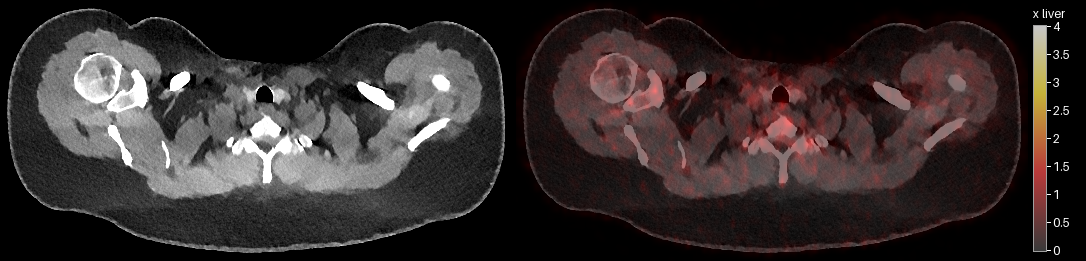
PET/CT with FDG, axial view; CT on the left, PET fused with CT on the right.
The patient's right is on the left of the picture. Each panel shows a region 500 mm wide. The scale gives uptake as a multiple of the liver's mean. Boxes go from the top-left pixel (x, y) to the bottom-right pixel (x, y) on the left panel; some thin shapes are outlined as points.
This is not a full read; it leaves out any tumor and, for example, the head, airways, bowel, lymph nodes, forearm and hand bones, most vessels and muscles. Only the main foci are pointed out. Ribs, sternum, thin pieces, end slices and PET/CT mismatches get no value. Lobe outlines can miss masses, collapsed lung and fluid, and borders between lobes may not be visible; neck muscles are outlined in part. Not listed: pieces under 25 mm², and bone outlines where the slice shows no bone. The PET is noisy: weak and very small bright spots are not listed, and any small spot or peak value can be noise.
The slice passes through the thoracic inlet.
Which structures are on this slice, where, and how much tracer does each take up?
Left thyroid lobe: (273, 88) to (287, 102). Right thyroid lobe at (244, 88) to (255, 102). Left deep back muscles at (274, 155) to (302, 180). Right deep back muscles at (232, 155) to (260, 179). Left clavicle: outline (351, 76) (360, 77) (377, 88) (393, 103) (393, 107) (382, 107) (365, 96) (351, 82). Right clavicle: (172, 68) to (194, 88). The left humerus is at (428, 68) to (455, 99). Right humerus at (73, 53) to (120, 104). Left scapula at outline (436, 122) (443, 122) (443, 124) (414, 148) (412, 153) (408, 153) (408, 145) (411, 140) (415, 139) (422, 129) and (402, 100) to (421, 110). Right scapula at (103, 68) to (146, 118) and outline (110, 125) (119, 126) (120, 138) (131, 155) (131, 167) (124, 162) (120, 145) (110, 136) and (159, 142) to (166, 167). Vertebrae (parts of two levels): (252, 119) to (280, 138) and (232, 139) to (258, 156) and (278, 140) to (301, 153) and (249, 149) to (260, 153) and (264, 168) to (271, 182). Right rib at (228, 138) to (232, 145). The left rib is at (298, 136) to (311, 145).